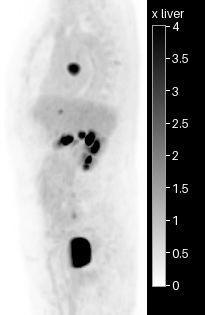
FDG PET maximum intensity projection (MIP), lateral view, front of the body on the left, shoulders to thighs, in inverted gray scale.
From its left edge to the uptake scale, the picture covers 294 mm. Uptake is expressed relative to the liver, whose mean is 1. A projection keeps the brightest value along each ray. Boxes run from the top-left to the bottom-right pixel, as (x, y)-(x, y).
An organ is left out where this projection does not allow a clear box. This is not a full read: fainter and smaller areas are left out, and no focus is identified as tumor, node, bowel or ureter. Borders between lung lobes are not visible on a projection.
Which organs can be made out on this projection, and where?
From top to bottom:
- Liver: (31, 93)-(120, 155); projected value about 1.1 x the liver's mean
- Urinary bladder: (53, 237)-(92, 270); peak above 4 times the liver's mean, the top of the scale
- Kidney region: (50, 124)-(110, 178); peak above 4 times the liver's mean, the top of the scale
Focal uptake at the level of the chest, at (66, 63)-(81, 77): peak above 4 times the liver's mean, the top of the scale.